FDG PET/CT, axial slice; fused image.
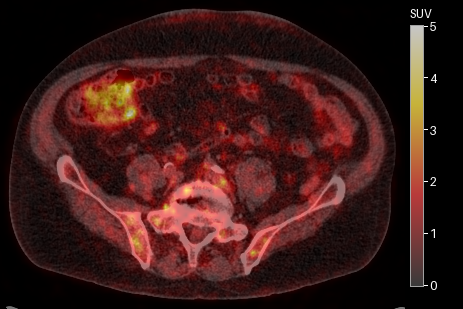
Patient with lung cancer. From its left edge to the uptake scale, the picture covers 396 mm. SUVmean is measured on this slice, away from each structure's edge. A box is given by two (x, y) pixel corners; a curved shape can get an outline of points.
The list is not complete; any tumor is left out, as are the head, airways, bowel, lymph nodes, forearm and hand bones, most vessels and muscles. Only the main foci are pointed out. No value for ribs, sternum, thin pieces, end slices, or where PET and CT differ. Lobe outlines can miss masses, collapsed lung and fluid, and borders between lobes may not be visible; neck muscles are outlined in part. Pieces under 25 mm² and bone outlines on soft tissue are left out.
Pelvis.
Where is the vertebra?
At (175, 182)-(228, 202).
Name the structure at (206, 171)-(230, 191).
Left iliac vein.
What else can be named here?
Right gluteus medius: outline (65, 186) (84, 195) (110, 215) (124, 231) (127, 245) (120, 247) (83, 224) (63, 196); SUVmean 1.0
Left ilium: outline (334, 174) (344, 182) (341, 201) (285, 225) (271, 237) (258, 264) (245, 273) (240, 255) (251, 244) (254, 235) (305, 211); SUVmean 1.4
Right psoas: (129, 155)-(162, 193); SUVmean 1.1
Right iliac vein: (166, 171)-(181, 184)
Left deep back muscles: (200, 251)-(239, 279); SUVmean 0.8
Right ilium: outline (63, 154) (70, 155) (85, 184) (112, 208) (120, 212) (139, 212) (153, 254) (147, 268) (143, 268) (132, 254) (128, 234) (120, 220) (90, 194) (60, 179) (57, 160); SUVmean 1.8
Right iliacus: outline (92, 185) (102, 189) (106, 194) (130, 198) (138, 205) (134, 208) (114, 207) (105, 201) (105, 198) (98, 194)
Right iliac artery: (163, 162)-(174, 173)
Left iliac artery: (205, 157)-(224, 173)
Left psoas: (235, 158)-(273, 204); SUVmean 0.9
Left iliacus: outline (319, 189) (315, 199) (304, 207) (286, 214) (278, 221) (262, 224) (263, 218) (302, 202)
Sacrum: (148, 202)-(205, 256); SUVmean 1.8
Right deep back muscles: (155, 242)-(187, 276); SUVmean 0.9
Left gluteus medius: outline (323, 208) (331, 208) (333, 213) (319, 230) (266, 254) (275, 235); SUVmean 0.8